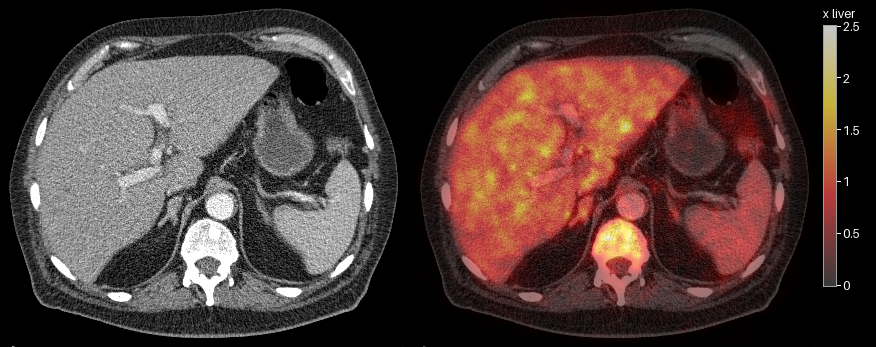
[18F]FDG PET/CT, axial slice; CT on the left, PET fused with CT on the right.
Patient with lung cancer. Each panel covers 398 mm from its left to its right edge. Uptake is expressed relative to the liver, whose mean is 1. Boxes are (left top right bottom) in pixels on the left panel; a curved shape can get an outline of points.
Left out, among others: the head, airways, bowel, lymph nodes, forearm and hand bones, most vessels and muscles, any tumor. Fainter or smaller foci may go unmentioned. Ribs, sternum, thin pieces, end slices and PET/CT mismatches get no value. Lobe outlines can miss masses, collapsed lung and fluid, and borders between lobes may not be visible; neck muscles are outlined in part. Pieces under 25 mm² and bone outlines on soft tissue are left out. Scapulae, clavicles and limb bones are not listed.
Abdomen.
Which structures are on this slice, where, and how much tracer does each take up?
Structures:
Left adrenal gland: (256 196 268 218)
Right adrenal gland: (158 205 178 226)
Liver: (38 55 278 282); mean uptake on this slice 1.1 times the whole liver's mean
Spleen: (275 161 360 274); mean uptake 0.7 times the liver's
Stomach: (253 97 314 177); mean uptake 0.3 times the liver's
Aorta: (206 193 234 220); mean uptake 0.7 times the liver's
Inferior vena cava: (167 181 185 193) and (169 198 178 206)
Portal and splenic vein: outline 155,147 162,147 162,155 157,164 160,170 151,178 121,186 119,181 122,176 153,166 150,153 and (149 104 166 124) and (292 193 312 201); mean uptake 0.8 times the liver's
Left deep back muscles: (216 281 277 309); mean uptake 0.2 times the liver's
Right deep back muscles: (139 279 202 309); mean uptake 0.2 times the liver's
Vertebrae (parts of two levels): (181 219 237 275) and outline 224,271 226,271 226,277 214,285 212,304 207,304 206,291 189,276 203,275 211,279 213,276 220,276 and (183 278 189 286); mean uptake 1.6 times the liver's
Right ribs: (36 119 46 144) and (32 184 38 209) and (52 258 75 280) and (109 293 131 301)
Left ribs: (334 67 354 93) and (364 127 372 147) and (364 184 372 210) and (332 256 352 277) and (276 288 299 297)